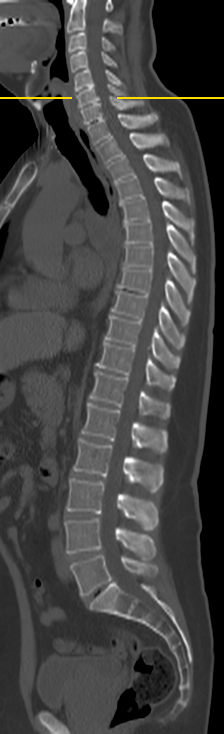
The yellow line on this side view shows where the following axial slice lies.
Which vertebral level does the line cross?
The line runs through the body of C6.
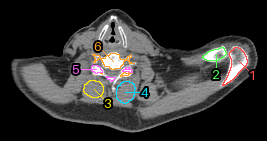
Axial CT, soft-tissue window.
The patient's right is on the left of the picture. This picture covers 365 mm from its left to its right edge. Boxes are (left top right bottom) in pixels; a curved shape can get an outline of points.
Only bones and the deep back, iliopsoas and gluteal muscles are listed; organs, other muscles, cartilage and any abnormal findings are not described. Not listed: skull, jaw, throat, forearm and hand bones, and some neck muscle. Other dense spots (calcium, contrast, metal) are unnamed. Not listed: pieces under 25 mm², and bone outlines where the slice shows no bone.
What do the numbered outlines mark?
1: left scapula
2: left clavicle
3: right deep back muscles (part)
4: left deep back muscles (part)
5: C7 vertebra
6: C6 vertebra